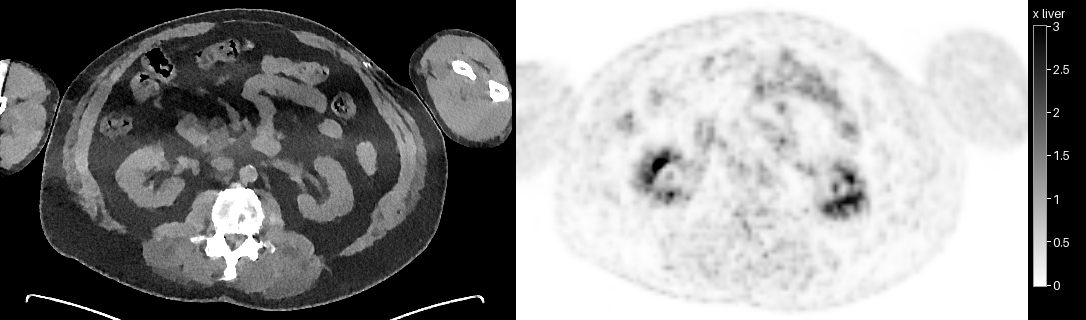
[18F]FDG PET/CT, axial view; left: CT; right: PET, darker meaning more uptake.
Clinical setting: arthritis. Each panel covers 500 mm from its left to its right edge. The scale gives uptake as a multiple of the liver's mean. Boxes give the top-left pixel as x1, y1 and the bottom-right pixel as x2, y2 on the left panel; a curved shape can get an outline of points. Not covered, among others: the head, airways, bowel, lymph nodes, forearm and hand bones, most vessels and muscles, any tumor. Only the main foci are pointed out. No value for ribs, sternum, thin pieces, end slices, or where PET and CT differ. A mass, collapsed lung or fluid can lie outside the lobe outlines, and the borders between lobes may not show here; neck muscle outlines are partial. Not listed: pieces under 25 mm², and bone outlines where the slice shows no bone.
Abdominal level.
The left kidney is at x1=298 y1=157 x2=354 y2=220, mean uptake 1.7 times the liver's. The right kidney is at x1=115 y1=146 x2=182 y2=206, mean uptake 1.7 times the liver's. Pancreas x1=209 y1=124 x2=234 y2=151: mean uptake 0.3 times the liver's. Spleen: x1=359 y1=143 x2=375 y2=171. The aorta is at x1=239 y1=164 x2=257 y2=183, mean uptake 0.8 times the liver's. The inferior vena cava is at x1=212 y1=157 x2=232 y2=171, mean uptake 0.8 times the liver's. Left deep back muscles x1=240 y1=248 x2=317 y2=294: mean uptake 0.4 times the liver's. Right deep back muscles x1=147 y1=239 x2=222 y2=281: mean uptake 0.4 times the liver's. The left psoas is at x1=263 y1=196 x2=282 y2=238, mean uptake 0.3 times the liver's. Right psoas, x1=188 y1=193 x2=211 y2=231, mean uptake 0.2 times the liver's. Vertebrae (parts of two levels) x1=190 y1=189 x2=275 y2=260 and x1=216 y1=244 x2=248 y2=277: mean uptake 0.5 times the liver's.
Increased uptake in or close to the left kidney lies at x1=309 y1=192 x2=345 y2=211 and x1=328 y1=173 x2=338 y2=184; brightest of these: peak above 3 times the liver's mean, the top of the scale. Increased uptake in or close to the right kidney lies at x1=129 y1=152 x2=153 y2=183 and x1=151 y1=192 x2=157 y2=197; highest among them: peak above 3 times the liver's mean, the top of the scale.